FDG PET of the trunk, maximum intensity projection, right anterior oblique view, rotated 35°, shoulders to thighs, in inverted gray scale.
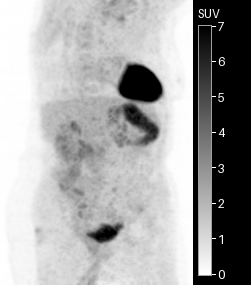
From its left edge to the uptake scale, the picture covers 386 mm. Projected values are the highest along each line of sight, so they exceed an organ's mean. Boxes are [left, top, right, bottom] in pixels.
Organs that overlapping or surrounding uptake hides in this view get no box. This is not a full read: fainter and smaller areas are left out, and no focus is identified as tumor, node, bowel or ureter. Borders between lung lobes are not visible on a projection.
Heart, [89, 56, 165, 105], peak above the display maximum of SUV 7. The stomach with its contents is at [110, 98, 161, 158], peak above the display maximum of SUV 7. The left kidney is at [99, 100, 135, 153], SUV up to 4.1 here. Right kidney, [50, 113, 91, 171], SUV up to 4.6 here. Bladder, [82, 220, 126, 248], peak above the display maximum of SUV 7.
There is a focus of increased uptake in the chest, left of the midline (SUV up to 3.5 here), at [115, 14, 125, 23]. There is a focus of increased uptake in the lower neck or upper chest, left of the midline (SUV up to 3.3 here), at [106, 0, 118, 6].